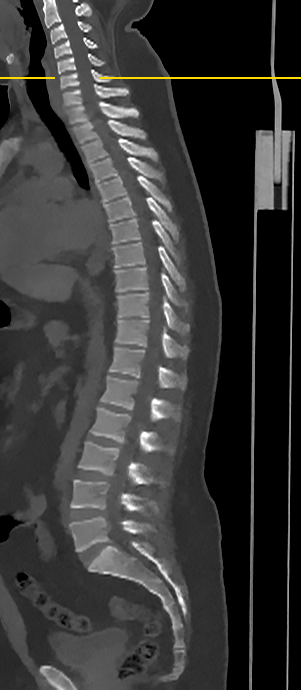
Sagittal CT along the spine; the yellow line, broken over the vertebra, marks the level of the next picture.
The line runs through the body of C6.
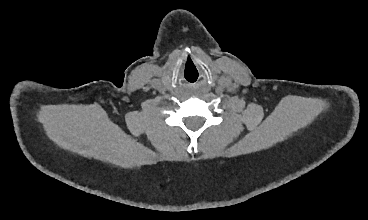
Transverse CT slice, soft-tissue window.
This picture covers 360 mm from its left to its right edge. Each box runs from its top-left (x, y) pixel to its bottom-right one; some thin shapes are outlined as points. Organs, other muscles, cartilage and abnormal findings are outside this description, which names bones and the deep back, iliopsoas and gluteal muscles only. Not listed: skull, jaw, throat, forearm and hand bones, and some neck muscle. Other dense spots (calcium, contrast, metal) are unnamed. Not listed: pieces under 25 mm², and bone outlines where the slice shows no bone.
Anatomy:
- C6 vertebra: outline (173, 96) (180, 104) (190, 98) (205, 102) (219, 99) (221, 111) (208, 106) (208, 117) (185, 115) (181, 118) (184, 126) (193, 133) (198, 132) (208, 119) (222, 119) (218, 124) (206, 127) (196, 138) (196, 151) (188, 151) (191, 139) (182, 127) (166, 124) (166, 119) (173, 115) (162, 112) (180, 109) (180, 105) (171, 100)
- Left deep back muscles (part): (201, 130) to (229, 153)
- Right deep back muscles (part): (158, 134) to (183, 153)